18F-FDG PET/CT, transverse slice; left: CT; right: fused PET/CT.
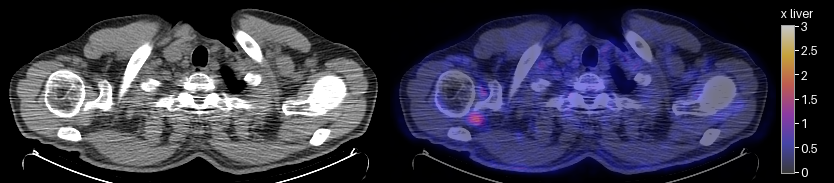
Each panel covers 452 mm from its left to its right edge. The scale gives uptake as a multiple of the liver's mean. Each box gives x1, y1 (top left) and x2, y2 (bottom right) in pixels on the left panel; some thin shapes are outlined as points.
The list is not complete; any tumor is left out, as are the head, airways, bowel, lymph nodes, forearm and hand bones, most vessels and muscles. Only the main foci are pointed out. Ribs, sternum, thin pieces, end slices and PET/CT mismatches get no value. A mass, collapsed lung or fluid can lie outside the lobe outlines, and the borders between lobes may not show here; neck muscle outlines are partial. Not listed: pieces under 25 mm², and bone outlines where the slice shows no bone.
Lower neck and top of the chest.
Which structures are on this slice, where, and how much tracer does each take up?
Anatomy and uptake:
- Upper lobe of the left lung: x1=221 y1=66 x2=245 y2=92
- Right lobe of the thyroid: x1=185 y1=45 x2=192 y2=52
- Left paraspinal muscles: x1=205 y1=109 x2=229 y2=135; about 0.4 x liver
- Right paraspinal muscles: x1=168 y1=109 x2=193 y2=133; about 0.4 x liver
- Left clavicle: x1=237 y1=32 x2=262 y2=61; about 0.2 x liver
- Right clavicle: outline 145,44 149,47 148,54 129,86 121,92 129,62 135,52; about 0.3 x liver
- Left humerus: x1=310 y1=75 x2=346 y2=111; about 0.2 x liver
- Right humerus: x1=45 y1=70 x2=85 y2=117; about 0.2 x liver
- Left scapula: x1=283 y1=95 x2=325 y2=115 and x1=310 y1=129 x2=330 y2=144; about 0.3 x liver
- Right scapula: x1=79 y1=84 x2=113 y2=113 and x1=58 y1=127 x2=80 y2=140; about 0.4 x liver
- Vertebrae (parts of two levels): x1=184 y1=73 x2=213 y2=90 and x1=167 y1=93 x2=192 y2=110 and x1=205 y1=93 x2=230 y2=110 and x1=190 y1=102 x2=208 y2=114; about 0.6 x liver
- Right ribs: x1=142 y1=80 x2=159 y2=91 and x1=157 y1=97 x2=171 y2=105
- Left ribs: x1=244 y1=74 x2=259 y2=85 and x1=224 y1=96 x2=248 y2=107